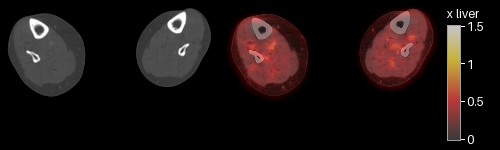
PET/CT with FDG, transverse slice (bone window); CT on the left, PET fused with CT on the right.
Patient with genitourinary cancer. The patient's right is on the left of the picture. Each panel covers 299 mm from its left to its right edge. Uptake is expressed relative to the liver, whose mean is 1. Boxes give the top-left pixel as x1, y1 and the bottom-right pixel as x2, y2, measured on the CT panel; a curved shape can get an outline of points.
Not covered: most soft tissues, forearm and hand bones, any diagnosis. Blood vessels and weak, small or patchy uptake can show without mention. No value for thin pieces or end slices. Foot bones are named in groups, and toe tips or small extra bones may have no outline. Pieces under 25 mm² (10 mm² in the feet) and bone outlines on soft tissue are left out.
Lower legs.
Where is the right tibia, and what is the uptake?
At x1=28 y1=18 x2=48 y2=39; mean uptake 0.1 times the liver's.
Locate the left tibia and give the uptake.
At x1=167 y1=11 x2=186 y2=34; mean uptake 0.1 times the liver's.
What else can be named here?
Right fibula: x1=26 y1=50 x2=40 y2=62
Left fibula: x1=178 y1=43 x2=188 y2=56